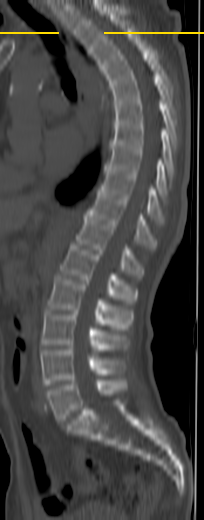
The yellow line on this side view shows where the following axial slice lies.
Level: T3.
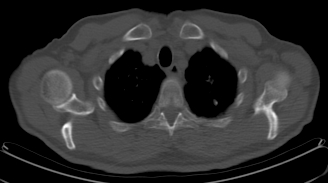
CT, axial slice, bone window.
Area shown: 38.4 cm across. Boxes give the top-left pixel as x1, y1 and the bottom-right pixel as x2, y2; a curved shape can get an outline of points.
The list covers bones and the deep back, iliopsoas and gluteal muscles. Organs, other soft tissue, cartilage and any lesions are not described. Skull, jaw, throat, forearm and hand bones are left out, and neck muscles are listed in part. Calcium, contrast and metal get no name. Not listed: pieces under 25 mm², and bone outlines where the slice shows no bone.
| Structure | Location |
|---|---|
| T3 | x1=159 y1=83 x2=182 y2=106 |
| part of T4 | x1=147 y1=113 x2=195 y2=134 |
| left rib 1 | x1=210 y1=42 x2=226 y2=58 |
| left rib 2 | x1=238 y1=69 x2=246 y2=83 |
| left rib 3 | x1=235 y1=93 x2=244 y2=106 |
| left rib 4 | x1=206 y1=117 x2=230 y2=126 and x1=184 y1=108 x2=200 y2=121 |
| right rib 1 | x1=109 y1=43 x2=123 y2=63 |
| right rib 2 | x1=93 y1=76 x2=102 y2=90 |
| right rib 3 | x1=96 y1=97 x2=105 y2=110 |
| right rib 4 | x1=111 y1=122 x2=133 y2=131 and x1=145 y1=106 x2=158 y2=121 |
| left clavicle | x1=180 y1=22 x2=205 y2=38 |
| right clavicle | x1=122 y1=24 x2=150 y2=42 |
| left humerus | x1=269 y1=70 x2=291 y2=90 |
| right humerus | x1=41 y1=69 x2=73 y2=107 |
| left scapula | x1=253 y1=82 x2=287 y2=138 |
| right scapula | outline 73,93 82,100 93,99 95,105 91,112 74,119 74,148 71,149 60,133 61,127 70,116 67,112 54,108 |
| left paraspinal muscles | x1=175 y1=128 x2=197 y2=145 |
| right paraspinal muscles | x1=140 y1=129 x2=167 y2=148 |